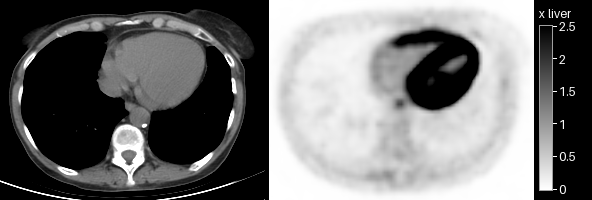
PET/CT with FDG, axial slice; CT on the left, PET in inverted gray scale on the right.
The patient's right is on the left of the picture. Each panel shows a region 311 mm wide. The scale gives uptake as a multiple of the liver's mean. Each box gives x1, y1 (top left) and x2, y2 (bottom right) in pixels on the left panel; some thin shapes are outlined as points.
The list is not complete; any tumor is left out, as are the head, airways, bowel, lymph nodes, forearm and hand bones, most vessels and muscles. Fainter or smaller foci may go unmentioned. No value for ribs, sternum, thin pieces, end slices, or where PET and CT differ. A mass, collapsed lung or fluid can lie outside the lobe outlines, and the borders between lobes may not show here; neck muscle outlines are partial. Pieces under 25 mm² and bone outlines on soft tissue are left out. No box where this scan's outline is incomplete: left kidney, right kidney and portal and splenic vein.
Chest.
Structures:
- Left lower lobe: x1=148 y1=49 x2=232 y2=162; mean uptake 0.3 times the liver's
- Right lower lobe: x1=22 y1=58 x2=126 y2=169; mean uptake 0.2 times the liver's
- Right middle lobe: x1=33 y1=33 x2=105 y2=71; mean uptake 0.1 times the liver's
- Left upper lobe: x1=209 y1=47 x2=216 y2=50
- Myocardium: outline 186,40 199,45 204,52 205,65 200,80 193,91 181,101 169,106 156,105 143,92 140,75 167,49; peak above 2.5 times the liver's mean, the top of the scale
- Right atrium: x1=101 y1=51 x2=136 y2=93; mean uptake 0.9 times the liver's
- Left ventricle: x1=146 y1=47 x2=200 y2=97; above 2.5 times the liver's mean, the top of the scale
- Right ventricle: x1=121 y1=33 x2=186 y2=75; mean uptake 1.6 times the liver's
- Aorta: x1=129 y1=107 x2=150 y2=125; mean uptake 0.6 times the liver's
- Inferior vena cava: x1=98 y1=79 x2=120 y2=96
- Left deep back muscles: x1=135 y1=166 x2=179 y2=183; mean uptake 0.7 times the liver's
- Right deep back muscles: x1=87 y1=168 x2=126 y2=184; mean uptake 0.9 times the liver's
- Vertebrae (parts of two levels): x1=113 y1=125 x2=143 y2=162 and outline 141,160 142,163 132,172 132,184 128,183 127,172 113,162 115,161 129,166
- Right ribs: x1=24 y1=53 x2=35 y2=68 and x1=18 y1=86 x2=22 y2=103 and x1=24 y1=126 x2=36 y2=149 and x1=58 y1=167 x2=77 y2=174
- Left ribs: x1=198 y1=32 x2=211 y2=40 and x1=225 y1=54 x2=233 y2=67 and x1=231 y1=79 x2=235 y2=93 and x1=227 y1=110 x2=233 y2=129 and x1=189 y1=152 x2=212 y2=170
There is a focus of increased uptake in the chest, near the midline, next to the aorta and the right lower lobe (peak uptake 1.8 times the liver's mean), at x1=127 y1=100 x2=134 y2=107.